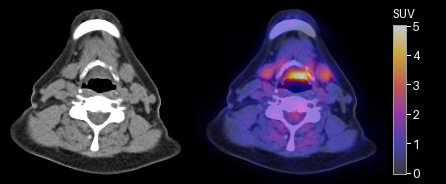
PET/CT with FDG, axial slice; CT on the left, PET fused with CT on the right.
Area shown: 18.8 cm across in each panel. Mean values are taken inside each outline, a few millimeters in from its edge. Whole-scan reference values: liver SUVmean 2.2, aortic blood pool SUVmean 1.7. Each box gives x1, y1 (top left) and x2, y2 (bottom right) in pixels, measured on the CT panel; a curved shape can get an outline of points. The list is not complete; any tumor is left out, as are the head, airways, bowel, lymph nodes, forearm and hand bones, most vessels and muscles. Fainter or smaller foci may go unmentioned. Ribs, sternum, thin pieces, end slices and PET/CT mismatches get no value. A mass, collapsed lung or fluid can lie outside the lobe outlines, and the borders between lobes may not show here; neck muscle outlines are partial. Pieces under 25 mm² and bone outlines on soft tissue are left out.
Level of the middle cervical spine.
Anatomy and uptake:
- Left paraspinal muscles (part): x1=103 y1=136 x2=118 y2=149
- Right paraspinal muscles (part): x1=68 y1=133 x2=82 y2=145
- Cervical vertebrae (parts of two levels): x1=72 y1=95 x2=124 y2=123 and outline 77,106 84,109 85,117 94,126 105,124 98,130 96,135 98,149 91,149 95,132 89,122 84,118 72,117 71,115 72,107; mean SUV 1.7
There is a focus of increased uptake at the level of the middle of the neck, near the midline, in front of the spine (peak above the display maximum of SUV 5), at x1=91 y1=70 x2=114 y2=81.